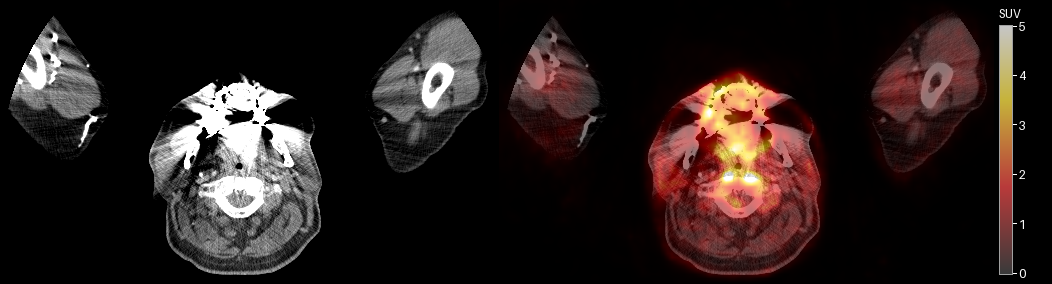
18F-FDG PET/CT, transverse slice; CT on the left, PET fused with CT on the right.
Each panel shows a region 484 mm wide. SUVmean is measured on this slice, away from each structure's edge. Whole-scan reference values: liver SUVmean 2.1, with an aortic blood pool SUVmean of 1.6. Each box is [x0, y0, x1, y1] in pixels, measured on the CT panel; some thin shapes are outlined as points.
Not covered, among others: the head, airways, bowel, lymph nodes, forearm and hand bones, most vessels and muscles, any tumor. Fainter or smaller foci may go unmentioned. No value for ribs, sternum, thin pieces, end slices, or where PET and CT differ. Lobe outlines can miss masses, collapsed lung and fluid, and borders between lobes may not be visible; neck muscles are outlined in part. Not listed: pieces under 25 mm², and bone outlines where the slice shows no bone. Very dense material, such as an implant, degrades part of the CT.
Level of the upper cervical spine.
Structures:
Left humerus: [422, 61, 453, 108]; SUVmean about 0.5
Right humerus: [22, 49, 49, 90]; SUVmean about 0.8
Cervical vertebrae (parts of two levels): [198, 176, 263, 217] and [235, 178, 243, 189] and [272, 184, 280, 192]; SUVmean about 2.2
Increased uptake at the level of the upper neck, over 4 cm in front of the spine, near the midline covers [202, 80, 270, 184] (peak over SUV 5, where the scale ends).